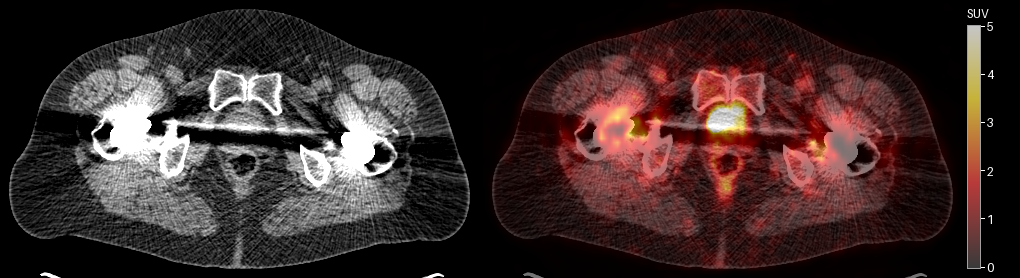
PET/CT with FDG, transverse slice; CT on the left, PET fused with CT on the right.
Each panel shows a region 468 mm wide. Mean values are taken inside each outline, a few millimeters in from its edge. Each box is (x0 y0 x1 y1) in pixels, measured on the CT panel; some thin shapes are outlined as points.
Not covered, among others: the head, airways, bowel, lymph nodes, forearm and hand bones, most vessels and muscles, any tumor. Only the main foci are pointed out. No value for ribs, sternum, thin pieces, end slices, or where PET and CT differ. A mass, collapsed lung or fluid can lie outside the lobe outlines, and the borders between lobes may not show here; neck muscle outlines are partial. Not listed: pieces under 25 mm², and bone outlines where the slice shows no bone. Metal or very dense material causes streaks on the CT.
The slice passes through the pelvis.
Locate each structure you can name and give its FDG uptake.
Right femoral artery at (166 66 175 76). The right femoral vein is at (172 71 183 82). Left gluteus maximus, (265 184 398 236), SUVmean about 0.6. The right gluteus maximus is at (88 166 214 234), SUVmean about 0.7. Left iliopsoas (335 95 357 116): SUVmean about 0.9. The right iliopsoas is at (138 77 160 93), SUVmean about 1.0. Left pubic bone (248 74 281 114): SUVmean about 1.3. Left hip bone (301 144 332 186): SUVmean about 1.3. Right hip bone (150 124 189 177): SUVmean about 1.3. The right pubic bone is at (208 71 246 111), SUVmean about 1.8. Left femur (341 130 393 176): SUVmean about 0.5. The right femur is at (92 111 151 160), SUVmean about 1.3.
There is also increased uptake at (225 107 259 131) (peak over SUV 5, where the scale ends).